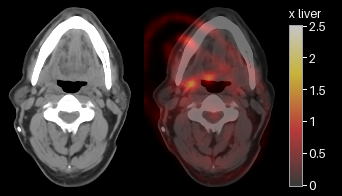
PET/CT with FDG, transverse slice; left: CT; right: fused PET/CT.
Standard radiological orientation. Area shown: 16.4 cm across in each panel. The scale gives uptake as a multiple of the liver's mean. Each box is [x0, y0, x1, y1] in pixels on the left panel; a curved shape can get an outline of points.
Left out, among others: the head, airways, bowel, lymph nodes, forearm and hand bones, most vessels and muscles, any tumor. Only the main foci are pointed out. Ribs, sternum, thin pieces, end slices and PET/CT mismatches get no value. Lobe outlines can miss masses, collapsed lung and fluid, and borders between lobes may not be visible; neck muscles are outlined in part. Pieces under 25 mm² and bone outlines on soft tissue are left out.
Level of the middle cervical spine.
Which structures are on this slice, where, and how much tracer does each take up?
[{"structure": "cervical vertebra", "location": "[44, 95, 94, 133]", "uptake": "about 0.2 x liver"}]